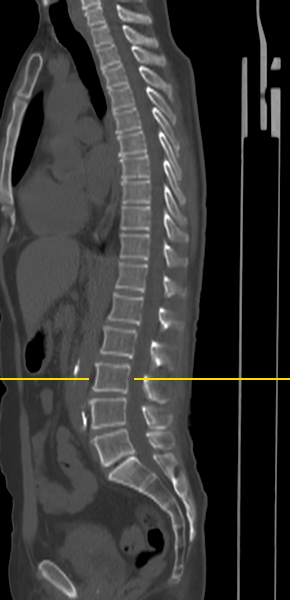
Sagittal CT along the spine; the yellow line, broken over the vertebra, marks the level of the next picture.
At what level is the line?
The slice is at L3.
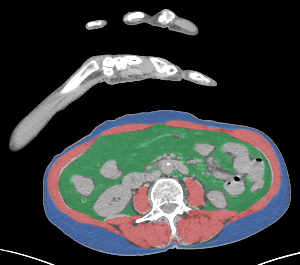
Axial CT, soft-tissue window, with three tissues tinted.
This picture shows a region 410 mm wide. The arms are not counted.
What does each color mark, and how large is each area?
Red: skeletal muscle, 119 cm²
Blue: subcutaneous fat, 100 cm²
Green: visceral fat, 146 cm²